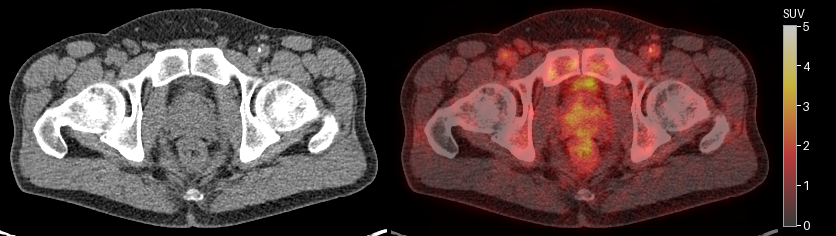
18F-FDG PET/CT, axial view; CT on the left, PET fused with CT on the right.
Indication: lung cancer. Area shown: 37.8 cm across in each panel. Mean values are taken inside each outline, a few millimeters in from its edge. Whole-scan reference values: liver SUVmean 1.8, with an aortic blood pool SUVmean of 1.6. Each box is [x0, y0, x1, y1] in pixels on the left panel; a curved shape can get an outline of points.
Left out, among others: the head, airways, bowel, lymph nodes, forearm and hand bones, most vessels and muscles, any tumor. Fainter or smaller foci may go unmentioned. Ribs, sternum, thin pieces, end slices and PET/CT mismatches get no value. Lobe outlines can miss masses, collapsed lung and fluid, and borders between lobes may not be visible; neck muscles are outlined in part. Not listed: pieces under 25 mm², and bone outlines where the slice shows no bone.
The slice passes through the pelvis.
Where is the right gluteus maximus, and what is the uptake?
At [24, 153, 171, 211]; SUVmean 0.5.
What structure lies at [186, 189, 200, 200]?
Coccyx or lowest sacrum.
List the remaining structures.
Right femur: [33, 83, 124, 157]; SUVmean 0.6
Left iliopsoas: [271, 52, 310, 88]; SUVmean 0.6
Left acetabulum, ischium and pubic bone: outline 195,49 219,49 238,72 259,79 248,101 250,112 273,125 279,138 253,160 240,158 243,134 240,81 234,74 227,84 192,74 191,55; SUVmean 1.5
Right femoral artery: [106, 50, 114, 61]
Right acetabulum, ischium and pubic bone: outline 169,49 187,53 187,74 160,86 154,86 150,78 144,78 139,92 142,112 140,144 144,155 142,160 129,160 101,140 106,130 132,114 131,96 120,81 144,72 158,52; SUVmean 1.5
Left gluteus maximus: [214, 144, 359, 209]; SUVmean 0.5
Right femoral vein: [115, 52, 127, 63]
Right iliopsoas: [72, 59, 103, 81]; SUVmean 0.8
Left femoral vein: [249, 47, 260, 60]
Left femur: [256, 79, 338, 152]; SUVmean 0.7
Left femoral artery: [258, 44, 268, 55]